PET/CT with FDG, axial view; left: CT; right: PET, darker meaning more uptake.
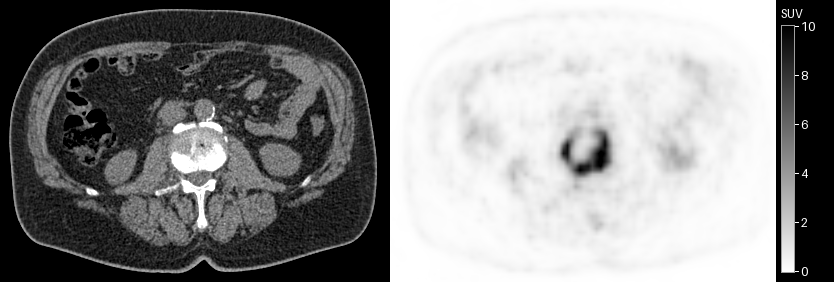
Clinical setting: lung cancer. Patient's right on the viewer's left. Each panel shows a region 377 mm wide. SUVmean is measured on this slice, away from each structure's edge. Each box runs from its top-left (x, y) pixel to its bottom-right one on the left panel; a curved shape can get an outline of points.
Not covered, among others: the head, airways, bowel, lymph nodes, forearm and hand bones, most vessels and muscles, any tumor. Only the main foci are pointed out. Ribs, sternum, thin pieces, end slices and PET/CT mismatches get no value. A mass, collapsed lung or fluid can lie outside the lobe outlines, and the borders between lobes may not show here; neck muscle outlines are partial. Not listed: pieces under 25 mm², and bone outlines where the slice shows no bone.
Abdominal level.
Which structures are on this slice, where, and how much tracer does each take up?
[{"structure": "left kidney", "location": "(259, 143) to (300, 175)", "uptake": "mean SUV 2.3"}, {"structure": "right kidney", "location": "(104, 149) to (137, 184)"}, {"structure": "aorta", "location": "(193, 99) to (214, 119)", "uptake": "mean SUV 1.9"}, {"structure": "IVC", "location": "(159, 105) to (185, 124)", "uptake": "mean SUV 1.3"}, {"structure": "left paraspinal muscles", "location": "(209, 189) to (271, 238)", "uptake": "mean SUV 0.7"}, {"structure": "right paraspinal muscles", "location": "(124, 197) to (195, 241)", "uptake": "mean SUV 0.7"}, {"structure": "left psoas muscle", "location": "(227, 139) to (257, 178)", "uptake": "mean SUV 0.6"}, {"structure": "right psoas muscle", "location": "(139, 139) to (168, 185)", "uptake": "mean SUV 0.7"}, {"structure": "vertebrae (parts of two levels)", "location": "(174, 124) to (190, 132) and (200, 124) to (219, 129) and (171, 147) to (224, 172) and outline (182, 181) (196, 187) (215, 181) (213, 189) (207, 190) (202, 198) (202, 212) (206, 226) (199, 227) (197, 223) (199, 218) (197, 194) (185, 192) and (156, 185) to (175, 195)", "uptake": "overlapped by the focus"}, {"structure": "right rib", "location": "(87, 188) to (95, 193)"}]
There is a focus of increased uptake at the edge of the spine (peak above the display maximum of SUV 10), at (170, 129) to (221, 176).